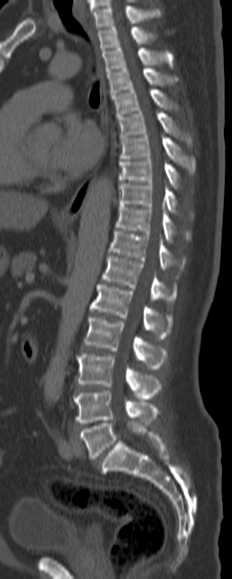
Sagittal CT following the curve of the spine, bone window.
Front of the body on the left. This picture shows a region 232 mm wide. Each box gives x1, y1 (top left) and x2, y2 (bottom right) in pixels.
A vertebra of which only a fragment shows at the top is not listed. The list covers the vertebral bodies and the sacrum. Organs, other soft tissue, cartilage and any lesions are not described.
T1 at x1=96 y1=9 x2=113 y2=26. T2: x1=98 y1=30 x2=117 y2=47. T3 at x1=103 y1=51 x2=124 y2=68. The T4 vertebra is at x1=108 y1=72 x2=131 y2=92. T5 at x1=115 y1=93 x2=136 y2=113. T6: x1=120 y1=115 x2=144 y2=134. T7: x1=123 y1=138 x2=149 y2=158. T8 at x1=122 y1=162 x2=151 y2=182. T9: x1=121 y1=186 x2=151 y2=203. T10: x1=118 y1=207 x2=150 y2=230. The T11 vertebra is at x1=111 y1=231 x2=146 y2=257. T12 at x1=105 y1=258 x2=139 y2=284. L1: x1=93 y1=285 x2=131 y2=315. L2 at x1=86 y1=318 x2=122 y2=348. The L3 vertebra is at x1=79 y1=354 x2=113 y2=384. L4 at x1=77 y1=392 x2=111 y2=422. The L5 vertebra is at x1=82 y1=423 x2=114 y2=454. The sacrum and coccyx are at x1=101 y1=432 x2=195 y2=566.